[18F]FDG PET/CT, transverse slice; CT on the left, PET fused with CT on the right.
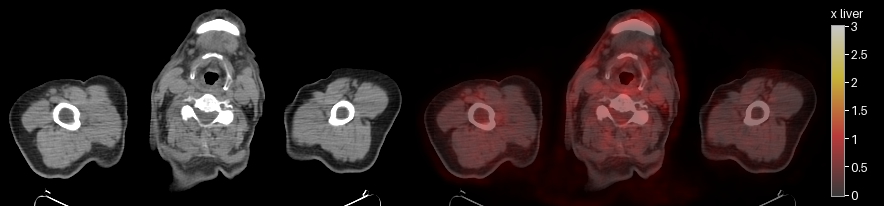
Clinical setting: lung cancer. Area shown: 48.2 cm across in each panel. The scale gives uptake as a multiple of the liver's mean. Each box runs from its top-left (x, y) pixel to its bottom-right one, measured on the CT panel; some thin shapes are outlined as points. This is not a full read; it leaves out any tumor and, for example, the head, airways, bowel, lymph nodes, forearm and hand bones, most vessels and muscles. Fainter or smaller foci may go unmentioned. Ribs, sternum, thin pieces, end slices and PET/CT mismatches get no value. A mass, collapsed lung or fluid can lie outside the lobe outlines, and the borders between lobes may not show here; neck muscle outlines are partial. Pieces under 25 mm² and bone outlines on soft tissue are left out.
Level of the middle cervical spine.
The left humerus is at (330, 100) to (354, 124), mean uptake 0.3 times the liver's. The right humerus is at (53, 102) to (79, 129), mean uptake 0.5 times the liver's. Cervical vertebrae (parts of two levels), (185, 94) to (230, 111) and (182, 106) to (193, 114) and (213, 111) to (232, 124) and (183, 114) to (196, 119), mean uptake 0.5 times the liver's.